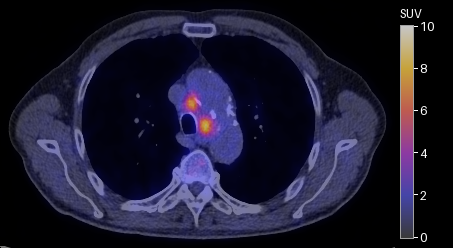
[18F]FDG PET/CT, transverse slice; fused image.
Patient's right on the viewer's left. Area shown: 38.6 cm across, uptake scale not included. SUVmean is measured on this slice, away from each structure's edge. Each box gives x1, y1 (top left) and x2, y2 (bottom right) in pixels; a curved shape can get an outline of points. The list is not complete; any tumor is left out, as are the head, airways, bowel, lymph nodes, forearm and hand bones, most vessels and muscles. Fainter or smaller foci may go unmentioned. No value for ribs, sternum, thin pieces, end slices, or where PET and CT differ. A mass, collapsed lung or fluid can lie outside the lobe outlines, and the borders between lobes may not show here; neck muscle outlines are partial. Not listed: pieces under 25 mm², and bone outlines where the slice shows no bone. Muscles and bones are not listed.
Thoracic level.
| Structure | Location | Uptake |
|---|---|---|
| left lower lobe | x1=217 y1=155 x2=299 y2=202 | SUVmean about 0.4 |
| left upper lobe | x1=203 y1=37 x2=313 y2=167 | SUVmean about 0.3 |
| right upper lobe | x1=83 y1=35 x2=197 y2=199 | SUVmean about 0.4 |
| aorta | x1=187 y1=69 x2=242 y2=162 | SUVmean about 1.7 |
Focal uptake in the chest, near the midline, next to the aorta, at x1=182 y1=93 x2=213 y2=137: peak SUV 8.7 in this picture.